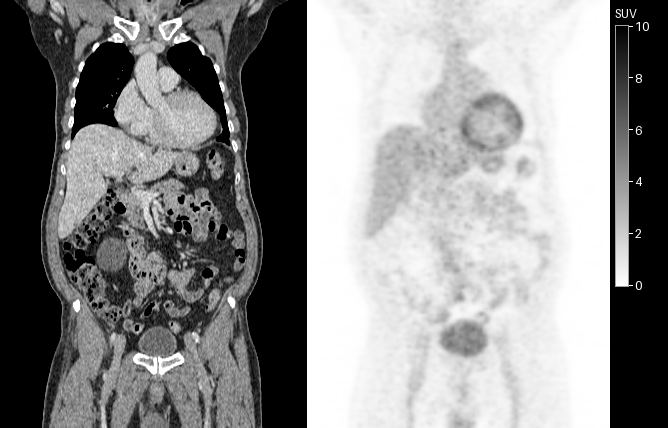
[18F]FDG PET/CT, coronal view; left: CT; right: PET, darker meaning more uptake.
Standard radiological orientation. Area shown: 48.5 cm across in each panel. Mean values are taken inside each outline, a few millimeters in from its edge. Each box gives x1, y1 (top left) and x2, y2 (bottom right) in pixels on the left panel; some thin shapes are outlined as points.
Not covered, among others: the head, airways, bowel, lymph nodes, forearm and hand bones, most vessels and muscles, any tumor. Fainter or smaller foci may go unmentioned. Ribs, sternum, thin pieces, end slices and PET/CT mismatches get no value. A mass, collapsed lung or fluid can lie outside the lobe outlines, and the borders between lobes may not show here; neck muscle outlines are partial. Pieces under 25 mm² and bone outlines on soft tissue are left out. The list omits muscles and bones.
The plane lies in the middle of the trunk.
[{"structure": "bladder", "location": "x1=138 y1=327 x2=175 y2=356", "uptake": "SUV up to 5.6 here"}, {"structure": "liver", "location": "x1=57 y1=124 x2=182 y2=237", "uptake": "mean SUV 2.8"}, {"structure": "lower lobe of the left lung", "location": "x1=217 y1=133 x2=229 y2=142"}, {"structure": "lower lobe of the right lung", "location": "x1=71 y1=115 x2=116 y2=136", "uptake": "mean SUV 0.4"}, {"structure": "middle lobe of the right lung", "location": "x1=75 y1=84 x2=124 y2=119", "uptake": "mean SUV 0.6"}, {"structure": "upper lobe of the left lung", "location": "outline 180,43 191,43 198,49 201,56 208,58 222,98 227,136 223,134 221,116 195,89 195,86 183,78 169,63 168,51", "uptake": "mean SUV 0.5"}, {"structure": "upper lobe of the right lung", "location": "x1=76 y1=43 x2=133 y2=89", "uptake": "mean SUV 0.5"}, {"structure": "pancreas", "location": "x1=125 y1=193 x2=144 y2=228 and x1=144 y1=178 x2=183 y2=192", "uptake": "mean SUV 1.8"}, {"structure": "stomach with its contents", "location": "x1=175 y1=152 x2=198 y2=175", "uptake": "mean SUV 2.9"}, {"structure": "left lobe of the thyroid", "location": "x1=151 y1=6 x2=155 y2=25"}, {"structure": "right lobe of the thyroid", "location": "x1=139 y1=0 x2=150 y2=25", "uptake": "mean SUV 1.5"}, {"structure": "heart muscle", "location": "outline 180,90 189,90 198,94 212,107 216,120 215,129 209,138 191,147 166,144 162,140 156,125 156,109 165,113 173,134 183,141 199,139 209,129 210,116 198,100 185,97 180,98 169,106 167,104 167,94 179,92", "uptake": "mean SUV 3.8"}, {"structure": "right atrium", "location": "x1=114 y1=83 x2=149 y2=134", "uptake": "mean SUV 2.5"}, {"structure": "left ventricle", "location": "x1=157 y1=98 x2=210 y2=140", "uptake": "mean SUV 2.9"}, {"structure": "right ventricle", "location": "x1=141 y1=109 x2=165 y2=144", "uptake": "mean SUV 3.0"}, {"structure": "aorta", "location": "x1=136 y1=53 x2=161 y2=106", "uptake": "mean SUV 2.2"}, {"structure": "left external iliac or femoral artery", "location": "x1=192 y1=332 x2=199 y2=343"}, {"structure": "right external iliac or femoral artery", "location": "x1=110 y1=332 x2=114 y2=343"}, {"structure": "left external iliac or femoral vein", "location": "x1=184 y1=332 x2=200 y2=369", "uptake": "mean SUV 1.8"}, {"structure": "right external iliac or femoral vein", "location": "x1=110 y1=334 x2=124 y2=374", "uptake": "mean SUV 1.9"}, {"structure": "portal or splenic vein", "location": "x1=133 y1=190 x2=158 y2=202 and x1=104 y1=171 x2=123 y2=179", "uptake": "mean SUV 2.2"}, {"structure": "pulmonary trunk", "location": "x1=158 y1=68 x2=177 y2=91", "uptake": "mean SUV 2.2"}]